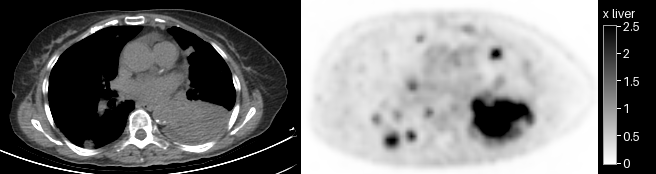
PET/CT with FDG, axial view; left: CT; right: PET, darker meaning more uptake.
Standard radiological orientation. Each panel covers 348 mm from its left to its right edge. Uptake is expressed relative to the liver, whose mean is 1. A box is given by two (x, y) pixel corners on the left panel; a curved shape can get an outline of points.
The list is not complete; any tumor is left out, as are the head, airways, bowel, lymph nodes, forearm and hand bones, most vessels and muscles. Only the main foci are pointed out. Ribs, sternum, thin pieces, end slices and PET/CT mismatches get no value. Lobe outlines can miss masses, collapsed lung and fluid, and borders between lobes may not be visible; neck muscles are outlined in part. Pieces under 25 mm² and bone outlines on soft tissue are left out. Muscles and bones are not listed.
The slice passes through the chest.
Outlined structures:
- Lower lobe of the right lung: (50, 92)-(134, 148); about 0.5 x liver away from the foci
- Middle lobe of the right lung: (48, 48)-(117, 104); about 0.3 x liver
- Upper lobe of the left lung: (169, 27)-(235, 111); about 0.5 x liver
- Upper lobe of the right lung: (71, 26)-(141, 54); about 0.4 x liver
- Left atrium: (132, 77)-(169, 100); about 0.8 x liver
- Aorta: (124, 44)-(152, 71) and (154, 107)-(170, 122); about 0.8 x liver
- Pulmonary trunk: (154, 42)-(175, 65)
An area of increased uptake lies in the chest, left of the midline, next to the upper lobe of the left lung, covering (169, 94)-(231, 142); peak above the display maximum of 2.5 x liver. Focal uptake in the left lung field, in or next to the upper lobe of the left lung, at (190, 48)-(200, 58): peak above the display maximum of 2.5 x liver. Focal uptake at the edge of the lower lobe of the right lung, at (84, 133)-(97, 147): peak above the display maximum of 2.5 x liver. Focal uptake at the edge of the lower lobe of the right lung, at (106, 131)-(114, 140): up to 2.3 x liver. There is a focus of increased uptake in the chest, right of the midline, next to the middle lobe of the right lung (up to 1.6 x liver), at (109, 83)-(114, 89).